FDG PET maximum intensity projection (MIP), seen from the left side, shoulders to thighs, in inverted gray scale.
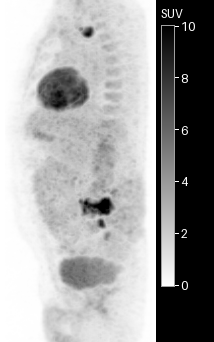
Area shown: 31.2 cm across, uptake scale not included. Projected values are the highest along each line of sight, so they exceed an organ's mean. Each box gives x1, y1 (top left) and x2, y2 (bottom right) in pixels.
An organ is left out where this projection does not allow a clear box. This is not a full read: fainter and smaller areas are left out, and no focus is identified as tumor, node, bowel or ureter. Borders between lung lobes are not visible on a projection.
Heart x1=33 y1=60 x2=99 y2=114: peak SUV 9.9 in this picture. Urinary bladder x1=58 y1=256 x2=113 y2=297: peak SUV 6.2 in this picture. The kidney region is at x1=84 y1=129 x2=120 y2=199, peak SUV 5.0 in this picture.
A focus of increased uptake lies at the level of the chest, at x1=80 y1=25 x2=94 y2=38; peak SUV 9.9 in this picture. There is a focus of increased uptake at the level of the pelvis (peak SUV 8.7 in this picture), at x1=96 y1=218 x2=106 y2=228. There is a focus of increased uptake at the level of the pelvis (peak SUV 5.0 in this picture), at x1=104 y1=232 x2=110 y2=240.
Further areas of uptake project over the abdomen or pelvis at x1=78 y1=196 x2=115 y2=217; peak over SUV 10, where the scale ends.